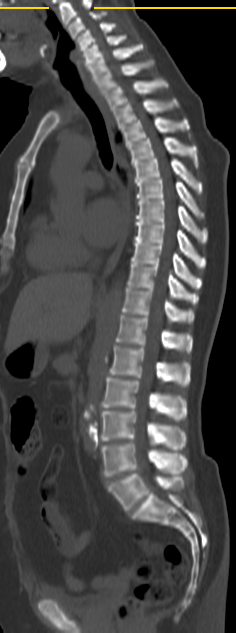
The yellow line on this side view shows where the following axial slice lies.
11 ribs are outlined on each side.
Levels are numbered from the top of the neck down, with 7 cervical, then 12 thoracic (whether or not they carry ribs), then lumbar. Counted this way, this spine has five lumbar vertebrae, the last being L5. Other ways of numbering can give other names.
The line crosses the C2 vertebral body.
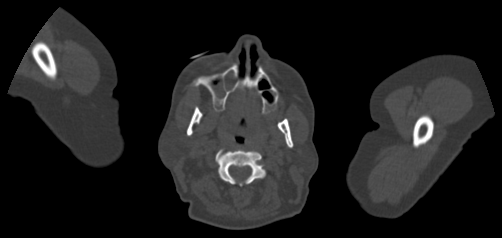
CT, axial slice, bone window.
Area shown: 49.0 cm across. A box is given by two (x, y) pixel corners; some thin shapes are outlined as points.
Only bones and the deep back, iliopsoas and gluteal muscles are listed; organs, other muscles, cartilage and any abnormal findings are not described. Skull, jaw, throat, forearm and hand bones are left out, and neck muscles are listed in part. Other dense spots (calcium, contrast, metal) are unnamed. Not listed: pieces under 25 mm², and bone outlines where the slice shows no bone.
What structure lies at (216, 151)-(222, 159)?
Part of C1.
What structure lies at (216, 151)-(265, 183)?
C2.
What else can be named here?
Left humerus: (412, 115)-(433, 148)
Right humerus: (32, 42)-(57, 81)